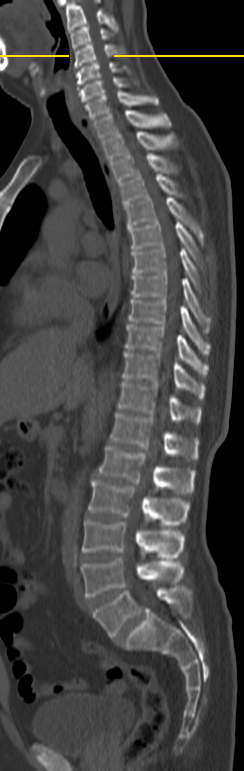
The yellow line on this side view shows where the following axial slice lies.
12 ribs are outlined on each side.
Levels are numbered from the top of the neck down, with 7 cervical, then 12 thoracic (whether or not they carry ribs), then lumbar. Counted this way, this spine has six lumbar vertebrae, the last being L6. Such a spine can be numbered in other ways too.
The slice is at C4.
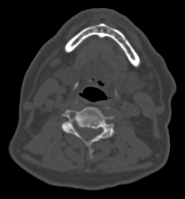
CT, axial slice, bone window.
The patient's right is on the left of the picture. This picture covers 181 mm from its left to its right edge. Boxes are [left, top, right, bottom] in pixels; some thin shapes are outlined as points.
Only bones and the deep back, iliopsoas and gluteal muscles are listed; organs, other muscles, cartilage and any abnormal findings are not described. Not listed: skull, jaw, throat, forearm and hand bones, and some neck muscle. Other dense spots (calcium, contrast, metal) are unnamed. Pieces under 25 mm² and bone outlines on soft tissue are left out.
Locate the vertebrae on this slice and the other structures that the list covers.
C4 vertebra: outline 86,107 96,107 104,116 112,116 105,119 106,124 112,124 112,134 92,142 91,158 83,139 64,131 61,126 69,121 63,115 66,110 79,112